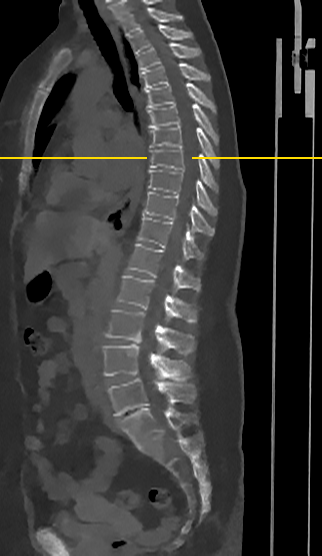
The yellow line on this side view shows where the following axial slice lies.
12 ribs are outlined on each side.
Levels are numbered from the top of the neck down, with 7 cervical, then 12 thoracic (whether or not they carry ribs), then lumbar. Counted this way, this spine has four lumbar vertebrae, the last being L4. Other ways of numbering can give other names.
The slice is at T8.
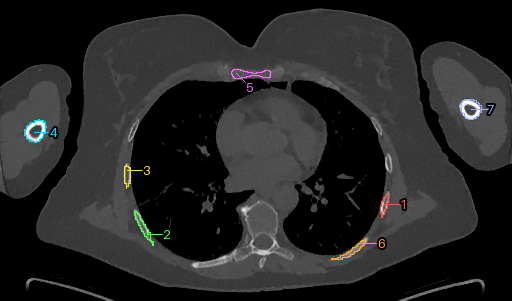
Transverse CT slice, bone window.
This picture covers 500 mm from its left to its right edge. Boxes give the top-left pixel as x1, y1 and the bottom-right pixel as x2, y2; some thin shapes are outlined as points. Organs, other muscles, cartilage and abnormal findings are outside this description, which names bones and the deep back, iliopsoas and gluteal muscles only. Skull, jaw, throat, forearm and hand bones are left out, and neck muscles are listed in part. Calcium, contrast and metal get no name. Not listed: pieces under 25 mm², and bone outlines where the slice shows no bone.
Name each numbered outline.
1: left rib 7
2: right rib 7
3: right rib 6
4: right humerus
5: sternum
6: left rib 8
7: left humerus
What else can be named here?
Part of T7: x1=259 y1=258 x2=264 y2=268
T8: x1=242 y1=202 x2=278 y2=241 and x1=235 y1=243 x2=292 y2=262
Left rib 4: x1=326 y1=81 x2=339 y2=89
Left rib 5: x1=372 y1=118 x2=382 y2=134
Left rib 6: x1=385 y1=155 x2=391 y2=173
Right rib 5: x1=127 y1=121 x2=137 y2=142
Right rib 8: outline 246,236 247,241 228,262 204,267 194,265 194,263 214,260 232,252 244,243
Left paraspinal muscles: x1=266 y1=257 x2=310 y2=271
Right paraspinal muscles: x1=223 y1=257 x2=257 y2=274